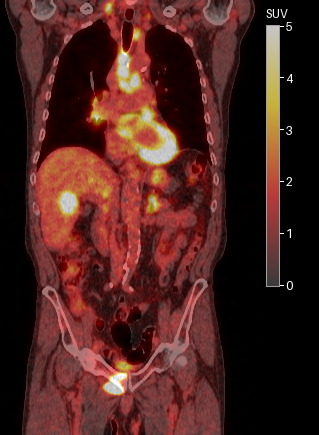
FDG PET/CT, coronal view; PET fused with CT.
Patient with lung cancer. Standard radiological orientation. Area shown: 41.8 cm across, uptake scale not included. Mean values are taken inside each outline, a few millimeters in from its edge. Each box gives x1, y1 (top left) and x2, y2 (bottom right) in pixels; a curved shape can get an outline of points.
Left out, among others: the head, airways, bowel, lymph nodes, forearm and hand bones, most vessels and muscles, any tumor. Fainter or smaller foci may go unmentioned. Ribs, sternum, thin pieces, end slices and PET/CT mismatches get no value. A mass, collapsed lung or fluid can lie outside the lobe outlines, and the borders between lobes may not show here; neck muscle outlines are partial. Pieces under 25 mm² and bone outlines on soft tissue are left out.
The plane lies in the middle of the trunk.
Anatomy and uptake:
Left adrenal gland: x1=146 y1=204 x2=148 y2=211
Urinary bladder: x1=116 y1=366 x2=138 y2=372
Gallbladder: x1=81 y1=208 x2=87 y2=215
Liver: x1=36 y1=146 x2=108 y2=250 and x1=116 y1=178 x2=117 y2=186; SUVmean about 2.2
Left lower lobe: x1=177 y1=118 x2=209 y2=156; SUVmean about 0.4, well below the liver
Right lower lobe: x1=37 y1=126 x2=104 y2=166; SUVmean about 0.4, well below the liver
Right middle lobe: x1=46 y1=111 x2=105 y2=130; SUVmean about 0.5, well below the liver
Left upper lobe: x1=145 y1=26 x2=202 y2=132; SUVmean about 0.4, well below the liver
Right upper lobe: x1=48 y1=21 x2=115 y2=117; SUVmean about 0.4, well below the liver
Pancreas: x1=153 y1=199 x2=169 y2=211
Stomach: x1=145 y1=169 x2=178 y2=192; SUVmean about 2.3, similar to the liver
Left thyroid lobe: x1=134 y1=11 x2=139 y2=21
Myocardium: outline 157,126 165,126 172,131 175,137 175,149 172,155 165,160 155,162 145,158 141,153 141,148 142,146 151,154 161,154 165,151 167,137 164,132 156,128; over SUV 5, where the scale ends
Left atrium: x1=118 y1=114 x2=154 y2=145; SUVmean about 2.6, above the liver
Right atrium: x1=106 y1=129 x2=128 y2=151; SUVmean about 2.0, similar to the liver
Left ventricle: x1=143 y1=129 x2=166 y2=153; SUVmean about 3.1, above the liver
Aorta: x1=121 y1=172 x2=140 y2=269 and x1=128 y1=54 x2=148 y2=74; SUVmean about 1.7, below the liver
Left common iliac artery: x1=122 y1=270 x2=133 y2=291
Left external iliac artery: x1=153 y1=337 x2=158 y2=340
Right iliac artery: x1=104 y1=283 x2=112 y2=290
Right external iliac artery: x1=94 y1=339 x2=98 y2=342
Left external iliac or femoral vein: x1=153 y1=341 x2=158 y2=348
Right external iliac or femoral vein: x1=93 y1=343 x2=99 y2=350
Right common iliac vein: x1=111 y1=276 x2=117 y2=282
Inferior vena cava: x1=106 y1=167 x2=121 y2=273 and x1=106 y1=142 x2=124 y2=164; SUVmean about 1.7, below the liver
Portal and splenic vein: x1=80 y1=193 x2=101 y2=201 and x1=153 y1=195 x2=157 y2=200
Pulmonary artery: x1=104 y1=84 x2=150 y2=110; SUVmean about 1.8, below the liver
Left gluteus medius: x1=199 y1=296 x2=211 y2=348; SUVmean about 0.8
Right gluteus medius: x1=38 y1=313 x2=48 y2=342; SUVmean about 0.9
Left gluteus minimus: x1=191 y1=304 x2=205 y2=353; SUVmean about 0.8
Right gluteus minimus: x1=46 y1=300 x2=58 y2=346; SUVmean about 0.9
Left iliopsoas: x1=158 y1=289 x2=190 y2=340 and x1=175 y1=367 x2=195 y2=389; SUVmean about 1.1
Right iliopsoas: x1=62 y1=306 x2=90 y2=346 and x1=57 y1=371 x2=73 y2=387; SUVmean about 1.1
Left ilium, acetabulum and pubic bone: outline 198,277 205,279 206,286 197,296 192,306 187,330 187,346 183,350 175,352 169,366 159,372 152,370 145,380 141,381 133,391 130,391 129,373 136,373 142,369 160,343 171,343 174,340 193,290 193,283; SUVmean about 0.9
Right ilium, acetabulum and pubic bone: outline 46,285 53,287 56,292 58,303 77,348 83,349 87,347 99,354 101,359 115,371 124,373 126,387 123,393 115,383 108,380 103,374 93,374 89,370 85,370 77,356 66,350 62,342 57,311 49,298 43,293; SUVmean about 1.1 outside the focus
Left clavicle: x1=163 y1=6 x2=175 y2=16; SUVmean about 0.7
Right clavicle: x1=80 y1=4 x2=91 y2=14; SUVmean about 0.5
Left femur: x1=176 y1=352 x2=186 y2=366
Left humerus: x1=203 y1=0 x2=231 y2=23; SUVmean about 0.3
Right humerus: x1=30 y1=0 x2=54 y2=20; SUVmean about 0.3
Vertebra: x1=127 y1=2 x2=133 y2=5
Right ribs: x1=81 y1=22 x2=91 y2=27 and x1=64 y1=36 x2=70 y2=42 and x1=54 y1=56 x2=58 y2=65 and x1=49 y1=75 x2=53 y2=83 and x1=45 y1=92 x2=50 y2=100 and x1=43 y1=109 x2=47 y2=121 and x1=38 y1=129 x2=44 y2=140 and x1=33 y1=150 x2=39 y2=162 and x1=30 y1=172 x2=34 y2=183 and x1=32 y1=202 x2=39 y2=215
Left ribs: x1=165 y1=26 x2=175 y2=31 and x1=184 y1=37 x2=192 y2=46 and x1=196 y1=60 x2=200 y2=68 and x1=200 y1=79 x2=204 y2=87 and x1=202 y1=94 x2=206 y2=102 and x1=204 y1=112 x2=209 y2=123 and x1=207 y1=131 x2=212 y2=143 and x1=210 y1=152 x2=215 y2=162 and x1=213 y1=172 x2=217 y2=183 and x1=210 y1=199 x2=215 y2=211
On PET there is increased uptake at x1=121 y1=364 x2=123 y2=366, in or next to the urinary bladder (peak SUV 4.2 in this picture).
Focal uptake over the right pubic bone, at x1=104 y1=373 x2=125 y2=393: peak over SUV 5, where the scale ends. An area of increased uptake lies in the chest, near the midline, next to the aorta and the pulmonary artery, covering x1=116 y1=47 x2=140 y2=93; peak over SUV 5, where the scale ends. Focal uptake in the lower neck, right of the midline, at x1=105 y1=2 x2=111 y2=12: peak over SUV 5, where the scale ends. A focus of increased uptake lies at the edge of the pancreas, at x1=149 y1=197 x2=155 y2=207; peak over SUV 5, where the scale ends. Focal uptake in the chest, right of the midline, next to the right middle lobe, at x1=91 y1=109 x2=103 y2=123: peak SUV 4.9 in this picture. A focus of increased uptake lies in the chest, near the midline, at x1=133 y1=28 x2=139 y2=40; peak SUV 4.7 in this picture.
There is also increased uptake at x1=59 y1=193 x2=76 y2=213 (peak over SUV 5, where the scale ends).